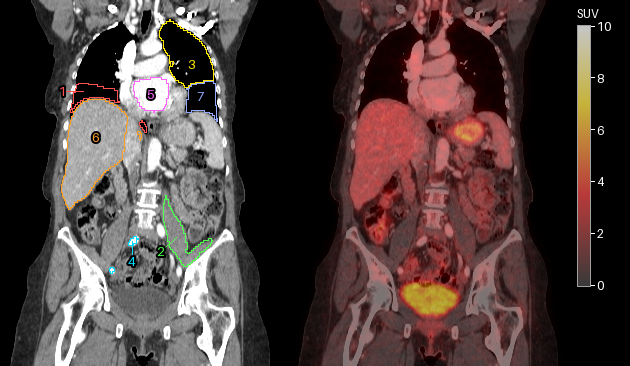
FDG PET/CT, coronal view; left: CT; right: fused PET/CT.
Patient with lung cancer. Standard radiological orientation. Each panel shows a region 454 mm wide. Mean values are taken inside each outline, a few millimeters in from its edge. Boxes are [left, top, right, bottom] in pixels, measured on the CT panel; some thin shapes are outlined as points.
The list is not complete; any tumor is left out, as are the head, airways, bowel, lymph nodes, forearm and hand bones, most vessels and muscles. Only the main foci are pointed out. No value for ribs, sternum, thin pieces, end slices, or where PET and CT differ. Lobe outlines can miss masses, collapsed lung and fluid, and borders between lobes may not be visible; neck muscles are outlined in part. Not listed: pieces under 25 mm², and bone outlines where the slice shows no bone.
The plane lies in the middle of the trunk.
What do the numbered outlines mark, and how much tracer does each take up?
1: right lower lobe, SUVmean 0.5, well below the liver
2: left iliopsoas, SUVmean 1.1
3: left upper lobe, SUVmean 0.6, well below the liver
4: right iliac artery
5: left atrium, SUVmean 2.5, similar to the liver
6: liver, SUVmean 2.9
7: left lower lobe, SUVmean 0.6, well below the liver
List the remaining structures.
Left adrenal gland: [165, 150, 176, 166]
Urinary bladder: [113, 285, 169, 318]; peak SUV 7.6 in this picture
Right middle lobe: [76, 71, 119, 89]; SUVmean 0.6, well below the liver
Right upper lobe: [78, 23, 135, 74]; SUVmean 0.6, well below the liver
Pancreas: [172, 150, 187, 162]; SUVmean 1.8, below the liver
Spleen: [189, 113, 223, 168]; SUVmean 2.2, below the liver
Stomach: [162, 118, 195, 145]; SUVmean 4.2, above the liver
Right thyroid lobe: [137, 4, 139, 10]
Myocardium: [162, 86, 185, 117]; SUVmean 1.7, below the liver
Right atrium: [120, 86, 140, 113]; SUVmean 2.3, below the liver
Left ventricle: [164, 92, 176, 110]
Aorta: [147, 137, 160, 168] and [140, 41, 161, 55]; SUVmean 2.2, below the liver
Left iliac artery: [157, 223, 164, 237] and [176, 265, 180, 275]
Left iliac vein: [147, 229, 157, 241]
Left external iliac vein: [171, 272, 178, 282]
Right common iliac vein: [128, 225, 136, 235]
Right external iliac vein: [111, 268, 119, 281]
Inferior vena cava: [123, 109, 144, 185]; SUVmean 2.2, below the liver
Portal and splenic vein: [169, 146, 175, 151]
Pulmonary artery: [132, 53, 166, 76]; SUVmean 2.1, below the liver
Left gluteus medius: [213, 240, 237, 301]; SUVmean 0.8
Right gluteus medius: [46, 240, 68, 301]; SUVmean 0.8
Left gluteus minimus: [205, 261, 219, 301]
Right gluteus minimus: [62, 250, 80, 296]; SUVmean 0.8
Right iliopsoas: outline 126,203 129,209 121,247 105,269 101,269 79,249 75,240 100,252 104,235 109,225 116,219 122,206; SUVmean 0.8
Left ilium and acetabulum: outline 223,229 227,229 232,237 228,237 218,243 206,257 203,274 206,294 189,296 185,303 190,311 178,314 186,268 216,241; SUVmean 1.2
Left inferior pubic (ischiopubic) ramus and ischium: [163, 327, 169, 339]
Right ilium and acetabulum: outline 64,225 68,227 70,237 78,249 100,268 103,274 103,282 105,283 108,311 104,309 104,300 94,288 89,286 82,288 80,286 81,265 78,255 65,239 57,235 59,234 59,229; SUVmean 1.3
Right inferior pubic (ischiopubic) ramus: [116, 323, 121, 337]
Left clavicle: [177, 8, 183, 14]
Right clavicle: [108, 4, 116, 12]
Left femur: [185, 291, 234, 365]; SUVmean 0.8
Right femur: [55, 285, 102, 365]; SUVmean 0.7
Vertebrae (parts of three levels): [142, 182, 154, 185] and [137, 190, 159, 205] and [134, 208, 154, 226]; SUVmean 1.8
Right ribs: [107, 23, 117, 29] and [92, 34, 98, 38] and [82, 45, 86, 53] and [78, 58, 80, 65] and [73, 71, 75, 78] and [71, 86, 74, 93] and [67, 99, 70, 110] and [64, 120, 67, 129] and [63, 139, 65, 149]
Left ribs: [178, 23, 187, 29] and [194, 32, 201, 38] and [206, 47, 210, 52] and [211, 58, 215, 65] and [214, 71, 217, 78] and [216, 84, 219, 93] and [217, 98, 220, 108] and [218, 116, 221, 127] and [223, 137, 225, 145] and [226, 165, 227, 174]